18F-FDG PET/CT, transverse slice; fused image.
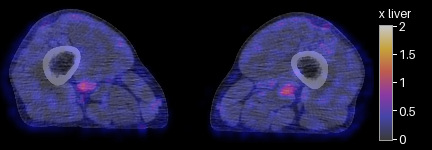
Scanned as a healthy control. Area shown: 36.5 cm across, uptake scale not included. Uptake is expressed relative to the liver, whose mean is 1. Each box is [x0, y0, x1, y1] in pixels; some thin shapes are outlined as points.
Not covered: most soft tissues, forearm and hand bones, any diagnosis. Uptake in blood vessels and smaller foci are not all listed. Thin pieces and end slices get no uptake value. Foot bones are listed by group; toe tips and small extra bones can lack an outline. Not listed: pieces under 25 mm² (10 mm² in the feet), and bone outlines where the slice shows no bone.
The slice passes through the thighs.
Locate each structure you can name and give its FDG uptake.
Left femur, [291, 51, 327, 89], mean uptake 0.1 times the liver's. Right femur, [43, 45, 80, 85], mean uptake 0.1 times the liver's.